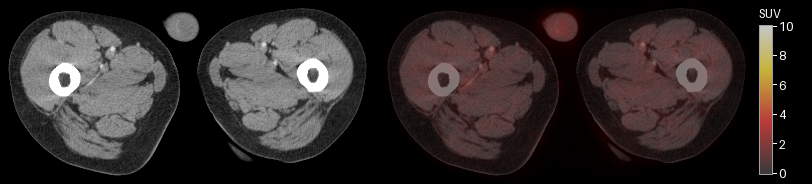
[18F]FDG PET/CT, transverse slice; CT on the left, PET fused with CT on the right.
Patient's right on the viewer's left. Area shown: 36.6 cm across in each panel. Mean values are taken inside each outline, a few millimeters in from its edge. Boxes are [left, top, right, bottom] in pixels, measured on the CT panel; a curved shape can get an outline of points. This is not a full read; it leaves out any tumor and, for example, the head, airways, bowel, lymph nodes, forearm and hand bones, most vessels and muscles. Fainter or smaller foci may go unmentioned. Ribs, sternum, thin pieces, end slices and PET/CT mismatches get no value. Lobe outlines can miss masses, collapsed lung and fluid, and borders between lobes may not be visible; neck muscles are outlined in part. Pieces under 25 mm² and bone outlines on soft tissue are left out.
Upper thighs.
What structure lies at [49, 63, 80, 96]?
Right femur, mean SUV 0.5.
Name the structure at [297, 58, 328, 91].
Left femur, mean SUV 0.4.
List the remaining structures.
Left gluteus maximus: [273, 106, 318, 145]; mean SUV 0.7
Right gluteus maximus: [59, 117, 113, 155]; mean SUV 0.6